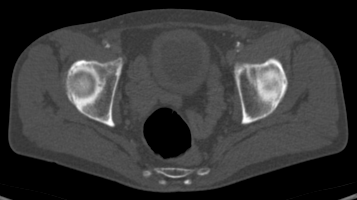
CT, axial slice, bone window.
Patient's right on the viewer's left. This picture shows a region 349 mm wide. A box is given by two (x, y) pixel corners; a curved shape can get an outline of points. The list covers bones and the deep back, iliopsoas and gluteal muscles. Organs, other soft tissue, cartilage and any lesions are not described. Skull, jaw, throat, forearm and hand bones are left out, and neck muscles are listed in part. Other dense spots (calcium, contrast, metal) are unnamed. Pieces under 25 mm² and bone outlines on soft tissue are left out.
Pelvic level.
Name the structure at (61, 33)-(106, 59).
Right iliopsoas.
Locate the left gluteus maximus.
Outline (329, 116) (334, 116) (334, 132) (323, 143) (267, 156) (231, 175) (216, 173) (225, 157) (262, 131) (306, 124).
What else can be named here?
Right gluteus maximus: outline (25, 116) (41, 124) (75, 125) (91, 131) (128, 157) (140, 175) (127, 175) (75, 153) (35, 143) (25, 133)
Left iliopsoas: (241, 31)-(291, 59)
Left ilium and acetabulum: (234, 58)-(287, 123)
Right ilium and acetabulum: (67, 58)-(122, 126)
Left gluteus minimus: (276, 54)-(306, 115)
Left gluteus medius: (287, 54)-(334, 124)
Sacrum: (154, 168)-(193, 183) and (197, 168)-(208, 175) and (143, 170)-(150, 175)
Right femur: (76, 76)-(90, 91)
Right gluteus minimus: outline (50, 67) (54, 70) (61, 92) (77, 113) (59, 106) (48, 93) (47, 73)
Right gluteus medius: (18, 60)-(55, 123)